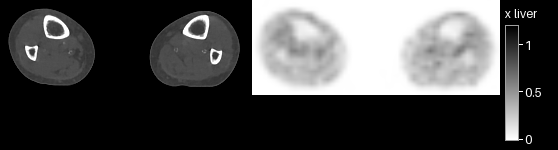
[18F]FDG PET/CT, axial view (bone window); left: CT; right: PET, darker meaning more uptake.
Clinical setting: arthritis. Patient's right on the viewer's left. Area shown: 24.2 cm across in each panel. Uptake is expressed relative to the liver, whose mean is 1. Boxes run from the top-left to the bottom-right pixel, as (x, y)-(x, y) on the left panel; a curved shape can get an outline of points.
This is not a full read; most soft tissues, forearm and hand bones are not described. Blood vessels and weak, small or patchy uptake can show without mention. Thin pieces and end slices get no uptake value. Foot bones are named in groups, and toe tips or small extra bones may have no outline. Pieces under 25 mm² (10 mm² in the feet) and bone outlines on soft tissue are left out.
The slice passes through the lower legs.
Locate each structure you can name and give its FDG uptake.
| Structure | Location | Uptake |
|---|---|---|
| left fibula | (210, 48)-(223, 64) | - |
| right fibula | (24, 45)-(37, 61) | - |
| left tibia | (184, 14)-(210, 39) | mean uptake 0.1 times the liver's |
| right tibia | (42, 14)-(69, 39) | mean uptake 0.1 times the liver's |